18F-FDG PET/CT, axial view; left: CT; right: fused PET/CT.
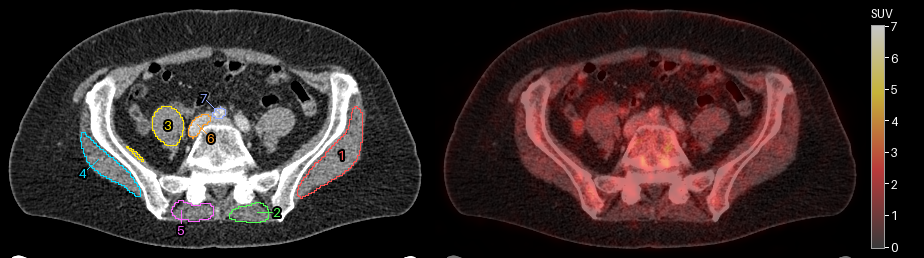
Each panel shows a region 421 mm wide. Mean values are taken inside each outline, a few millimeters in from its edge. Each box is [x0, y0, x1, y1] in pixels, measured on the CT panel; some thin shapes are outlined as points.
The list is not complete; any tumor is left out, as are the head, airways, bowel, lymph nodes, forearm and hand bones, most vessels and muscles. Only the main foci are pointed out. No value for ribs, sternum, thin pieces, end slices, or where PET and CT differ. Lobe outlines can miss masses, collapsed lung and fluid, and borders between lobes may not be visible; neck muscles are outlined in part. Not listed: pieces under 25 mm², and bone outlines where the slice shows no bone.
The slice passes through the pelvis.
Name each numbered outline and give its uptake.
1: left gluteus medius, SUVmean 1.0
2: left deep back muscles, SUVmean 1.0
3: right psoas and iliacus, SUVmean 1.5
4: right gluteus medius, SUVmean 1.0
5: right deep back muscles, SUVmean 0.9
6: right common iliac vein, SUVmean 1.9
7: right common iliac artery
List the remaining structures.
Left iliac artery: [235, 114, 251, 131]
Left common iliac vein: [211, 119, 231, 125]
Left psoas: [255, 108, 293, 144]; SUVmean 1.3
Left iliacus: outline 329,108 330,122 325,135 314,147 291,161 289,156 314,135 325,121
Left ilium: outline 332,72 347,74 356,83 356,91 348,99 344,130 302,172 291,199 293,208 278,221 272,196 277,192 281,172 310,152 328,131 332,115; SUVmean 1.6
Right ilium: outline 107,76 114,80 108,116 111,133 138,163 154,172 160,192 168,200 160,219 149,210 134,174 92,133 87,92; SUVmean 1.7
Sacrum: [160, 166, 279, 198]; SUVmean 1.7
Vertebra: [188, 125, 253, 167] and [237, 197, 243, 202]; SUVmean 2.4